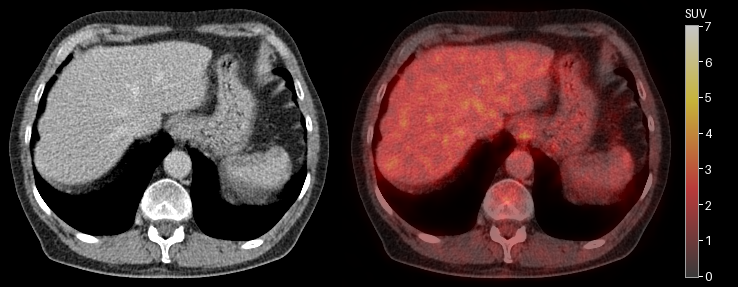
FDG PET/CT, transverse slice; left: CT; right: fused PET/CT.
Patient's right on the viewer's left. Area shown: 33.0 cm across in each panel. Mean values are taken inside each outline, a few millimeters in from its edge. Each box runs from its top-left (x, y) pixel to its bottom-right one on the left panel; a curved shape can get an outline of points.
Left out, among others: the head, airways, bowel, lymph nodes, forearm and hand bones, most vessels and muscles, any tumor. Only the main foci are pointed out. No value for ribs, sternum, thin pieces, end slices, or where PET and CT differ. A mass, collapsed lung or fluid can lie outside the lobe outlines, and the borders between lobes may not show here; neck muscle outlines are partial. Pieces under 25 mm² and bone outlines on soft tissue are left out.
Abdomen.
Anatomy and uptake:
Liver: (47, 42) to (211, 151); SUVmean about 2.4
Left lower lobe: (277, 68) to (294, 89)
Stomach: (191, 56) to (255, 158); SUVmean about 1.6
Aorta: (164, 150) to (190, 178); SUVmean about 1.8
Inferior vena cava: (130, 121) to (157, 137); SUVmean about 2.0
Left deep back muscles: (171, 239) to (235, 264); SUVmean about 0.9
Right deep back muscles: (94, 236) to (160, 261); SUVmean about 0.8
Vertebrae (parts of two levels): (142, 179) to (190, 218) and (148, 227) to (157, 235) and (174, 227) to (183, 238) and (150, 236) to (181, 261); SUVmean about 1.9
Right ribs: (34, 85) to (43, 101) and (25, 127) to (30, 143) and (34, 188) to (49, 213) and (77, 235) to (98, 241)
Left ribs: (295, 82) to (303, 98) and (307, 118) to (310, 130) and (298, 174) to (309, 200) and (242, 241) to (261, 247)